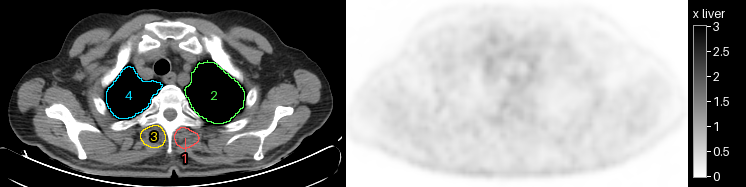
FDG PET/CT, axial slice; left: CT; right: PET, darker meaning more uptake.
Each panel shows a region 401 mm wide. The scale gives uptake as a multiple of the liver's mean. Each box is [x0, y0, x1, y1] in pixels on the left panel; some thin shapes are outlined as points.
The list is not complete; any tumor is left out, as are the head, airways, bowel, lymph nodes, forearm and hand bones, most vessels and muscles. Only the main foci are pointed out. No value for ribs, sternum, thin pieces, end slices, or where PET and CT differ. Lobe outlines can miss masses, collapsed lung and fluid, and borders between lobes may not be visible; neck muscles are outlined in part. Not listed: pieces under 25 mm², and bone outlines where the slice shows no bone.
Lower neck and top of the chest.
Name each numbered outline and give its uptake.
1: left paraspinal muscles, about 0.4 x liver
2: upper lobe of the left lung, about 0.3 x liver
3: right paraspinal muscles, about 0.4 x liver
4: upper lobe of the right lung, about 0.3 x liver
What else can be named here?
Left clavicle: [179, 35, 204, 54]; about 0.5 x liver
Right clavicle: [135, 34, 159, 53]; about 0.7 x liver
Left scapula: outline 281,105 290,107 292,112 277,121 264,140 262,157 258,159 255,154 261,144 259,136 245,134 233,138 241,132 267,127 276,108
Right scapula: outline 54,103 62,103 78,119 94,128 84,129 78,134 78,141 85,155 83,158 78,156 69,139 65,124 47,115 46,109; about 0.4 x liver
Sternum: [147, 22, 194, 39]
Vertebrae (parts of two levels): [157, 86, 184, 100] and outline 161,104 179,105 181,112 197,125 194,128 184,124 177,126 170,135 169,151 169,137 160,123 142,125 147,117 159,111
Right ribs: outline 124,51 127,52 127,57 119,73 109,84 103,85 108,69 113,68 120,54 and [95, 99, 105, 113] and outline 154,99 155,99 156,100 156,102 157,103 156,108 152,111 147,112 144,115 144,117 141,121 140,121 138,119 137,120 137,121 134,124 133,124 126,128 123,128 122,129 116,129 113,127 113,126 115,123 117,123 118,122 120,122 121,121 127,121 128,120 131,120 132,119 134,119 135,118 137,118 139,120 140,119 140,118 141,118 142,117 142,116 145,113 145,112 146,112 151,107 151,106 153,103 153,100
Left ribs: outline 215,38 218,39 221,51 236,68 239,79 213,59 211,43 and [246, 91, 255, 106] and [184, 102, 195, 115] and [225, 120, 245, 131]